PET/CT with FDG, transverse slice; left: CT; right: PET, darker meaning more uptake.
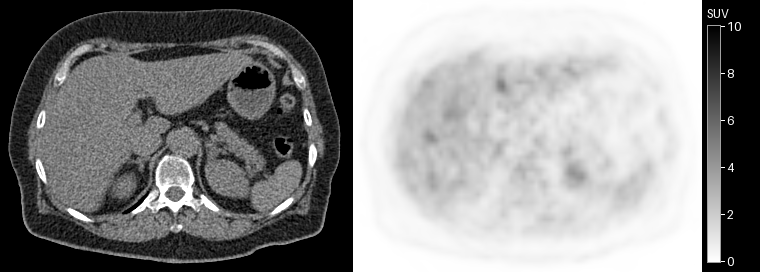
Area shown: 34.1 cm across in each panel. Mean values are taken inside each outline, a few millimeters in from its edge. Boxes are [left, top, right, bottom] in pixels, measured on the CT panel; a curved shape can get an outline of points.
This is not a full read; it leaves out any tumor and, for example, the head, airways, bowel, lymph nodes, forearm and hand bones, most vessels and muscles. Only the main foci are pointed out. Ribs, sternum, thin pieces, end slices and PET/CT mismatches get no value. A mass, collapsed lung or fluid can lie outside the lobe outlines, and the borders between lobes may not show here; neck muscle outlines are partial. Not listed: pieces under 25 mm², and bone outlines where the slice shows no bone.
Abdominal level.
| Structure | Location | Uptake |
|---|---|---|
| left adrenal gland | [207, 141, 226, 159] | - |
| right adrenal gland | [130, 157, 149, 171] | - |
| left kidney | [205, 160, 249, 197] | SUVmean about 2.7 |
| right kidney | [111, 172, 136, 199] | - |
| liver | [42, 50, 252, 211] | SUVmean about 2.4 |
| pancreas | outline 219,123 226,124 258,150 264,158 263,168 251,174 254,166 217,140 | SUVmean about 1.5 |
| spleen | [251, 160, 301, 211] | SUVmean about 1.9 |
| stomach | [227, 63, 275, 119] | SUVmean about 1.0 |
| aorta | [167, 127, 199, 156] | SUVmean about 1.8 |
| inferior vena cava | [133, 133, 161, 156] | SUVmean about 2.4 |
| portal and splenic vein | [128, 112, 139, 123] and [139, 93, 146, 97] | - |
| left deep back muscles | [180, 209, 246, 239] | SUVmean about 1.4 |
| right deep back muscles | [105, 212, 170, 239] | SUVmean about 1.0 |
| vertebra | [150, 155, 199, 211] | SUVmean about 2.2 |
| right ribs | [56, 75, 64, 82] and [37, 110, 44, 126] and [36, 160, 44, 180] and [131, 191, 156, 213] and [68, 209, 90, 220] | - |
| left ribs | [294, 77, 304, 86] and [304, 109, 310, 123] and [310, 144, 315, 165] and [201, 196, 218, 211] and [273, 198, 292, 213] | - |